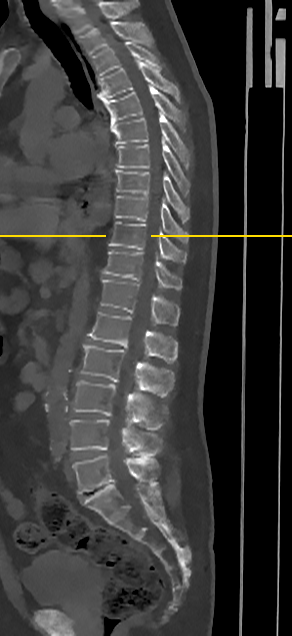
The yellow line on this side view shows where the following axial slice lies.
Level: T10.
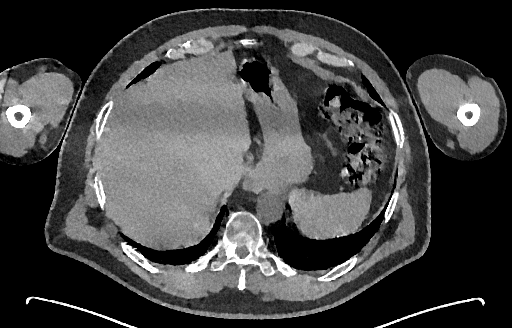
Axial CT, soft-tissue window.
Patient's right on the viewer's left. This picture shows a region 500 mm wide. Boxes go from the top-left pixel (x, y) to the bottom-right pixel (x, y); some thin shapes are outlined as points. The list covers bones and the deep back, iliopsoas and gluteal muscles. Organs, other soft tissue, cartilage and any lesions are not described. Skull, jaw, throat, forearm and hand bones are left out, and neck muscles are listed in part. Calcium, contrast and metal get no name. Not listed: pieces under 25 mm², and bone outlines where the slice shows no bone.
Part of T9: (238, 271) to (244, 289). T10 at (210, 211) to (274, 275). Left rib 7: (389, 109) to (402, 147). Left rib 8: (386, 192) to (397, 221). Left rib 9 at outline (354, 257) (356, 257) (356, 262) (353, 267) (336, 278) (328, 281) (318, 279). Left rib 10: (263, 248) to (296, 276). The right rib 7 is at (97, 102) to (111, 136). The right rib 8 is at (95, 177) to (103, 207). The right rib 9 is at (121, 242) to (157, 271). The right rib 10 is at (186, 243) to (222, 271). The left humerus is at (457, 102) to (479, 126). Right humerus at (6, 104) to (31, 127). Left paraspinal muscles: (248, 269) to (308, 298). The right paraspinal muscles are at (169, 266) to (237, 293).